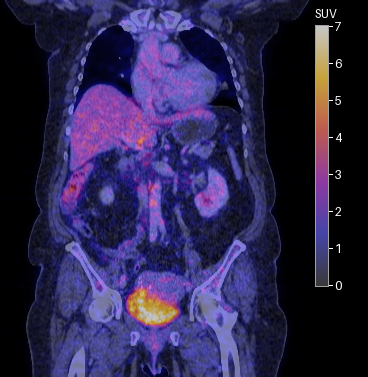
FDG PET/CT, coronal reformat; fused image.
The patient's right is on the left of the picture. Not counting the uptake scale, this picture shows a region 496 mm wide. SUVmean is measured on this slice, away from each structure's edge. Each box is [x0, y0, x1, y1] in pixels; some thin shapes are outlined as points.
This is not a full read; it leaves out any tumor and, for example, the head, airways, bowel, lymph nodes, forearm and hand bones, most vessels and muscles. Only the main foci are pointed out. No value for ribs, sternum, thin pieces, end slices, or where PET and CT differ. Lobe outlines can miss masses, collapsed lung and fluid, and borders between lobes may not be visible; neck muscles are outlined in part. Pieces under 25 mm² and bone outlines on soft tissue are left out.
The plane lies in the middle of the trunk.
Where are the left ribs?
At [179, 21, 192, 29] and [205, 30, 212, 37] and [220, 43, 225, 50] and [226, 56, 231, 63] and [231, 69, 235, 76] and [234, 83, 239, 89] and [238, 98, 241, 108] and [242, 124, 246, 132] and [243, 148, 246, 157].
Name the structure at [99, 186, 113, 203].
Right kidney.
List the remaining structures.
Heart muscle: outline 183,62 199,62 203,64 210,69 216,81 215,93 210,102 194,110 174,110 167,104 167,98 178,105 197,103 206,98 211,89 211,81 208,75 200,68 187,68 178,74 174,72 173,69; mean SUV 1.5
Right atrium: [132, 69, 159, 104]; mean SUV 1.8
Right iliopsoas muscle: [87, 257, 117, 288] and [85, 326, 92, 337]; mean SUV 1.2
Right gluteus minimus: [71, 257, 86, 293]; mean SUV 1.0
Middle lobe of the right lung: [84, 60, 130, 95]; mean SUV 0.5
Pancreas: [193, 141, 214, 158]; mean SUV 1.1
Left iliac bone and acetabulum: outline 234,238 242,242 245,248 231,261 219,287 219,299 216,301 206,299 199,303 192,309 193,320 190,320 190,302 192,301 194,289 222,265; mean SUV 1.6
Left ischiopubic ramus: [170, 332, 179, 344]
Right iliac artery: [120, 274, 124, 278]
Right gluteus medius: [56, 263, 73, 301]; mean SUV 0.9
Gallbladder: [117, 148, 120, 151]
IVC: [137, 182, 147, 211] and [141, 105, 154, 115]; mean SUV 2.0
Left common iliac artery: [157, 219, 164, 233]
Left iliac vein: [186, 283, 191, 292]
Left ventricle: [165, 68, 210, 104]; mean SUV 1.7
Upper lobe of the left lung: [179, 28, 234, 89]; mean SUV 0.6
Lower lobe of the right lung: outline 84,75 92,75 93,77 98,77 99,79 102,79 103,81 106,81 107,83 111,83 112,84 115,84 115,85 117,86 117,87 119,88 120,90 122,90 123,92 125,92 125,93 126,94 128,94 128,95 125,95 124,93 122,93 122,92 120,91 120,90 118,89 117,87 115,87 114,85 111,85 110,83 93,83 92,85 90,85 89,87 87,87 86,89 84,90 83,93 81,94 80,97 78,99 75,106 74,106 76,102 76,99 77,98 76,97 77,95 77,92 82,83 82,81 83,80 83,77
Stomach with its contents: [171, 113, 216, 143]; mean SUV 0.9
Pulmonary artery: [160, 43, 178, 63]; mean SUV 2.0
Right ischiopubic ramus: [129, 332, 138, 344]
Upper lobe of the right lung: [87, 26, 131, 63]; mean SUV 0.5
Right iliac bone and acetabulum: outline 70,242 77,242 87,262 98,277 102,279 102,282 118,293 120,300 118,318 115,318 115,309 108,301 93,297 91,283 82,264 70,250 65,248 66,244; mean SUV 1.4
Left iliopsoas muscle: [187, 249, 227, 286]; mean SUV 1.2
Bladder: [126, 293, 179, 325]; peak above the display maximum of SUV 7
Left gluteus minimus: [223, 266, 234, 303]; mean SUV 0.9
Left atrium: [165, 88, 167, 95]
Left clavicle: [160, 11, 179, 29]; mean SUV 1.4
Left femur: [195, 298, 239, 376]; mean SUV 1.0
Left gluteus medius: [234, 253, 253, 301]; mean SUV 1.2
Left iliac artery: [184, 281, 188, 284]
Portal or splenic vein: outline 118,135 128,135 131,137 131,140 134,143 143,146 148,151 134,149 124,142 and [188, 143, 199, 153]
Liver: [69, 84, 200, 170]; mean SUV 2.6
Right clavicle: [131, 9, 149, 27]; mean SUV 1.4
Right femur: [88, 298, 113, 322] and [68, 347, 84, 376]; mean SUV 0.8
Right ribs: [120, 21, 131, 31] and [98, 28, 105, 35] and [85, 43, 91, 50] and [81, 58, 84, 65] and [78, 73, 82, 80] and [73, 86, 77, 95] and [69, 105, 72, 113] and [66, 126, 69, 134] and [63, 152, 66, 158]
Right common iliac artery: [149, 221, 156, 241]; mean SUV 1.4
Aorta: [139, 38, 166, 78] and [149, 180, 161, 218]; mean SUV 2.2
Left kidney: [193, 169, 227, 217]; mean SUV 2.0
Right iliac vein: [120, 279, 125, 288]
Sternum: [148, 21, 153, 29] and [156, 23, 161, 29]
Lower lobe of the left lung: [212, 90, 239, 112]; mean SUV 0.2